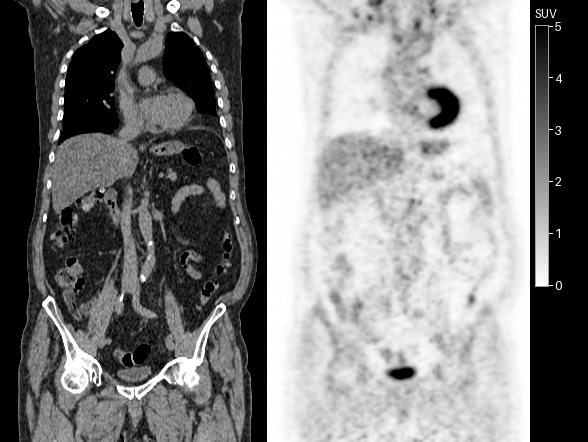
18F-FDG PET/CT, coronal view; CT on the left, PET in inverted gray scale on the right.
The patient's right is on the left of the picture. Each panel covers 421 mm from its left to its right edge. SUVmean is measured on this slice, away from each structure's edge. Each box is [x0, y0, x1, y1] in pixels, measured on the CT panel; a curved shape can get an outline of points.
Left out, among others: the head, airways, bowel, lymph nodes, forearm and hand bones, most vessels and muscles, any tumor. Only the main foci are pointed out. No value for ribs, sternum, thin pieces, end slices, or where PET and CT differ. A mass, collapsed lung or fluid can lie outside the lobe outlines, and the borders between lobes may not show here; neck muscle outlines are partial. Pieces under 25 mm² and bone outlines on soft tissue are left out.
The plane lies in the middle of the trunk.
Structures:
Urinary bladder: [117, 367, 150, 381]; peak above SUV 5, the top of the scale
Liver: [52, 133, 138, 213]; SUVmean 1.8
Right lower lobe: [59, 122, 116, 141]; SUVmean 0.3
Right middle lobe: [63, 92, 117, 130]; SUVmean 0.4
Left upper lobe: [163, 32, 215, 119]; SUVmean 0.5
Right upper lobe: [65, 30, 121, 95]; SUVmean 0.4
Pancreas: [165, 169, 176, 179]
Stomach: [151, 139, 183, 154]; SUVmean 2.3
Left thyroid lobe: [144, 0, 153, 21]; SUVmean 1.5
Right thyroid lobe: [123, 0, 129, 18]
Myocardium: outline 165,88 178,88 190,97 192,101 191,117 188,123 178,130 160,130 159,128 164,125 176,124 181,119 185,109 180,96 163,95; above SUV 5, the top of the scale
Left atrium: [145, 96, 163, 123]; SUVmean 1.4
Right atrium: [120, 101, 144, 130]; SUVmean 1.2
Left ventricle: [158, 96, 184, 126]; above SUV 5, the top of the scale
Aorta: [139, 202, 154, 278] and [132, 41, 161, 65]; SUVmean 1.5
Left iliac artery: [132, 298, 155, 317] and [167, 333, 172, 338]
Right iliac artery: [115, 294, 122, 314]
Right external iliac artery: [106, 337, 110, 344]
Left common iliac vein: [129, 285, 138, 299]
Left external iliac vein: [165, 337, 173, 349]
Right common iliac vein: [121, 279, 131, 291]
Right external iliac vein: [98, 337, 105, 347]
Inferior vena cava: [120, 200, 136, 280] and [118, 125, 139, 149] and [122, 169, 125, 173]; SUVmean 1.1
Portal and splenic vein: [158, 172, 163, 177]
Pulmonary artery: [137, 67, 154, 85]; SUVmean 1.5
Left gluteus medius: [218, 318, 233, 362]; SUVmean 1.0
Right gluteus medius: [27, 311, 48, 379]; SUVmean 1.0
Left gluteus minimus: [207, 326, 222, 370]; SUVmean 0.7
Right gluteus minimus: [45, 320, 61, 377]; SUVmean 0.7
Left iliopsoas: outline 167,296 170,296 175,303 182,329 188,333 197,328 211,313 205,327 200,331 190,355 177,355 175,353 174,341 167,319 167,307 165,306 and [193, 378, 211, 404]; SUVmean 1.1
Right iliopsoas: outline 108,281 114,290 112,310 94,351 85,353 75,342 61,318 75,330 86,331 92,303 97,299 99,292 and [59, 395, 73, 409]; SUVmean 1.0
Left ilium, acetabulum and pubic bone: outline 219,303 223,303 225,310 221,316 214,320 206,333 203,355 199,364 193,364 187,369 184,377 182,376 181,383 177,381 169,383 166,379 159,379 149,390 145,391 139,400 136,398 134,388 145,384 148,380 158,375 168,361 176,358 192,359 198,337; SUVmean 1.3
Right ilium and acetabulum: outline 47,296 53,298 56,314 69,331 75,344 100,365 103,379 98,385 81,370 65,368 67,356 61,333 43,306; SUVmean 1.4
Right pubic bone: [117, 384, 133, 400]; SUVmean 1.6
Left clavicle: [167, 0, 178, 12]; SUVmean 1.4
Right clavicle: [96, 7, 108, 18]; SUVmean 1.4
Left femur: [184, 371, 199, 387]
Right femur: [61, 367, 87, 392]; SUVmean 0.9
Right ribs: [95, 28, 105, 33] and [79, 37, 86, 44] and [67, 51, 72, 57] and [61, 66, 66, 72] and [59, 81, 64, 87] and [59, 97, 62, 104] and [57, 110, 62, 119] and [54, 129, 58, 139] and [49, 152, 53, 162] and [47, 180, 50, 188] and [43, 214, 45, 220]
Left ribs: [171, 24, 181, 31] and [193, 37, 199, 44] and [206, 52, 211, 59] and [212, 66, 215, 72] and [215, 81, 219, 89] and [218, 97, 222, 108] and [220, 116, 225, 126] and [226, 139, 230, 147] and [230, 163, 234, 171] and [230, 191, 234, 198] and [236, 217, 238, 222]
A focus of increased uptake lies in the lower neck, right of the midline, next to the right clavicle, at [102, 0, 116, 8]; peak SUV 4.1 in this picture. There is a focus of increased uptake in the lower neck, left of the midline, next to the left clavicle (peak SUV 4.1 in this picture), at [162, 7, 167, 14]. Focal uptake in the lower neck or upper chest, left of the midline, next to the left thyroid lobe, at [146, 19, 152, 31]: peak SUV 3.9 in this picture. Focal uptake in the chest, near the midline, at [127, 36, 133, 42]: peak SUV 3.0 in this picture. A focus of increased uptake lies in the lower neck, left of the midline, next to the left clavicle, at [162, 0, 166, 5]; peak SUV 2.9 in this picture.